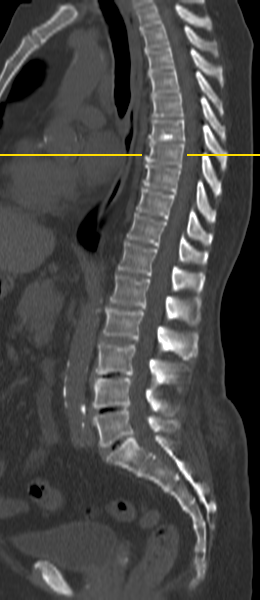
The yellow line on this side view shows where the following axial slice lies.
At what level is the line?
The line runs through the body of T8.
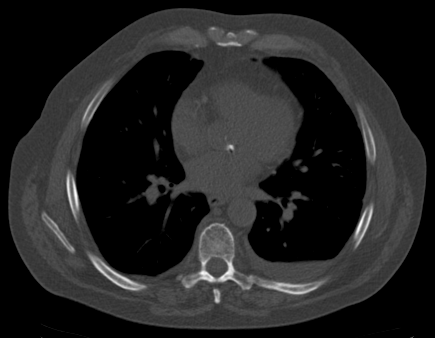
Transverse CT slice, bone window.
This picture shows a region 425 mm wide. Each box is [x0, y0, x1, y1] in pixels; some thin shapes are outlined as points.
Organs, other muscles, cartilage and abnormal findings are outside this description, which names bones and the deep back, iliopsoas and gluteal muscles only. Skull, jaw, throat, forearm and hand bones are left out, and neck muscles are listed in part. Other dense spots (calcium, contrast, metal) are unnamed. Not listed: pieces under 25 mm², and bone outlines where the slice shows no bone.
| Structure | Location |
|---|---|
| part of T7 | [214, 287, 219, 302] |
| T8 vertebra | [182, 223, 251, 288] |
| left 6th rib | [359, 107, 375, 163] |
| left 7th rib | [354, 203, 371, 250] |
| left 8th rib | outline 250,274 286,284 308,284 324,280 313,290 294,294 259,285 250,279 |
| right 6th rib | outline 108,81 110,81 110,85 107,91 94,109 85,128 82,128 86,109 |
| right 7th rib | [66, 172, 79, 223] |
| right 8th rib | outline 89,255 102,261 118,275 147,286 139,290 129,290 117,285 98,270 |
| sternum | [215, 32, 243, 45] |
| right scapula | [42, 213, 73, 251] |
| left deep back muscles | [223, 284, 271, 306] |
| right deep back muscles | [160, 284, 210, 305] |